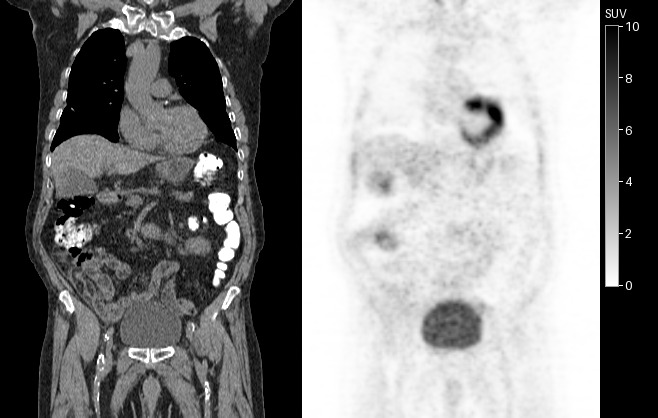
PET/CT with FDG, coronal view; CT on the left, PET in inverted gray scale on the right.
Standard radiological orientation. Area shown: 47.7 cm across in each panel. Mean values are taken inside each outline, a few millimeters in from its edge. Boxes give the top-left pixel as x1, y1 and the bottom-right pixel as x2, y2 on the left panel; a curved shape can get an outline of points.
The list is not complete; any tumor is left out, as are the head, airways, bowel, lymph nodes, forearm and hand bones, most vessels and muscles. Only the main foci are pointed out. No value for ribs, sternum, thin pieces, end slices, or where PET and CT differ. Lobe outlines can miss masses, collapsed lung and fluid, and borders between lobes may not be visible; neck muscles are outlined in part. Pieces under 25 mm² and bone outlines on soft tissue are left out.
The plane lies in the middle of the trunk.
| Structure | Location | Uptake |
|---|---|---|
| urinary bladder | x1=120 y1=304 x2=182 y2=346 | peak SUV 7.7 in this picture |
| gallbladder | x1=56 y1=169 x2=95 y2=196 | SUVmean about 2.2 outside the focus |
| left kidney | x1=187 y1=236 x2=208 y2=254 | - |
| liver | x1=51 y1=135 x2=161 y2=188 | SUVmean about 1.9 |
| left lower lobe | x1=233 y1=146 x2=235 y2=149 | - |
| right lower lobe | x1=51 y1=144 x2=55 y2=149 | - |
| right middle lobe | x1=53 y1=103 x2=120 y2=143 | SUVmean about 0.5 |
| left upper lobe | x1=168 y1=37 x2=235 y2=145 | SUVmean about 0.5 |
| right upper lobe | x1=67 y1=28 x2=125 y2=104 | SUVmean about 0.4 |
| pancreas | x1=175 y1=191 x2=193 y2=201 and x1=126 y1=195 x2=139 y2=205 | SUVmean about 1.1 |
| stomach | x1=156 y1=156 x2=193 y2=183 | SUVmean about 2.1 |
| myocardium | outline 175,105 191,105 199,112 207,126 205,140 193,151 171,153 159,145 159,135 166,144 171,146 188,146 193,144 200,134 200,126 190,111 167,111 | SUVmean about 4.2 |
| right atrium | x1=118 y1=107 x2=155 y2=147 | SUVmean about 0.9 |
| left ventricle | x1=157 y1=111 x2=199 y2=145 | SUVmean about 4.2 |
| aorta | x1=126 y1=49 x2=160 y2=123 | SUVmean about 1.4 |
| left external iliac or femoral artery | x1=187 y1=321 x2=194 y2=331 | - |
| right femoral artery | x1=96 y1=352 x2=103 y2=368 | - |
| right external iliac or femoral artery | x1=104 y1=326 x2=113 y2=340 | - |
| left external iliac or femoral vein | x1=186 y1=328 x2=193 y2=342 | - |
| left femoral vein | x1=191 y1=349 x2=196 y2=361 | - |
| right femoral vein | x1=105 y1=336 x2=111 y2=365 | - |
| portal and splenic vein | x1=170 y1=191 x2=175 y2=194 and x1=137 y1=197 x2=141 y2=201 | - |
| pulmonary artery | x1=149 y1=79 x2=170 y2=96 | SUVmean about 1.7 |
| left gluteus minimus | x1=231 y1=298 x2=235 y2=305 | - |
| left iliopsoas | x1=197 y1=289 x2=226 y2=361 | SUVmean about 1.0 |
| right iliopsoas | x1=75 y1=304 x2=99 y2=361 | SUVmean about 1.4 |
| left pubic bone | x1=150 y1=347 x2=172 y2=363 | SUVmean about 1.4 |
| left ilium | x1=222 y1=285 x2=238 y2=308 | SUVmean about 1.5 |
| right pubic bone | x1=128 y1=347 x2=148 y2=363 | SUVmean about 1.9 |
| right ilium | x1=59 y1=291 x2=73 y2=312 | SUVmean about 1.5 |
| left clavicle | x1=152 y1=11 x2=172 y2=31 | SUVmean about 1.2 |
| right clavicle | x1=122 y1=6 x2=144 y2=27 | SUVmean about 1.6 |
| sternum | x1=134 y1=19 x2=157 y2=35 and x1=160 y1=32 x2=166 y2=38 | - |
| right ribs | x1=103 y1=19 x2=122 y2=29 and x1=89 y1=28 x2=97 y2=35 and x1=73 y1=49 x2=78 y2=55 and x1=65 y1=67 x2=69 y2=78 and x1=63 y1=92 x2=66 y2=100 and x1=56 y1=109 x2=61 y2=119 and x1=49 y1=129 x2=54 y2=140 and x1=46 y1=156 x2=50 y2=166 and x1=46 y1=178 x2=52 y2=186 | - |
| left ribs | x1=175 y1=28 x2=188 y2=38 and x1=201 y1=39 x2=207 y2=46 and x1=215 y1=58 x2=219 y2=66 and x1=222 y1=77 x2=225 y2=87 and x1=225 y1=97 x2=229 y2=106 and x1=229 y1=112 x2=233 y2=121 and x1=234 y1=127 x2=240 y2=140 and x1=238 y1=150 x2=243 y2=158 and x1=238 y1=171 x2=242 y2=177 | - |
Focal uptake in the gallbladder, at x1=76 y1=178 x2=86 y2=190: peak SUV 5.8 in this picture. Focal uptake in the lower neck, right of the midline, at x1=133 y1=0 x2=139 y2=3: peak SUV 4.1 in this picture.
Further areas of uptake in the abdomen or pelvis: x1=73 y1=232 x2=86 y2=241; peak SUV 5.9 in this picture.